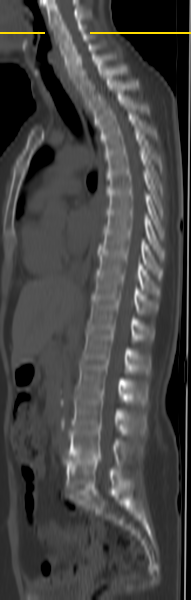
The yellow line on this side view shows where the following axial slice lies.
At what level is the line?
The line runs through the body of C3.
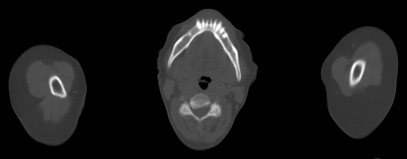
Axial CT, bone window.
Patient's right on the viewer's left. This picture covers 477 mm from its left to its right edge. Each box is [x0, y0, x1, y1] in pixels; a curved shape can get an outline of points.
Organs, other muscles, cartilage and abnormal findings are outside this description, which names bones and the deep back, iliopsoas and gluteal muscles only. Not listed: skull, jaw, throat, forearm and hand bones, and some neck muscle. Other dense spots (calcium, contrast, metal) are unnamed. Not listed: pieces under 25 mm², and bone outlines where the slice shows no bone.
The C3 vertebra is at [190, 93, 209, 108] and [203, 99, 219, 118] and [182, 103, 194, 116]. Part of C4: [179, 104, 185, 113] and [194, 116, 203, 120]. Left humerus: [349, 57, 366, 86]. Right humerus at [48, 73, 65, 97].